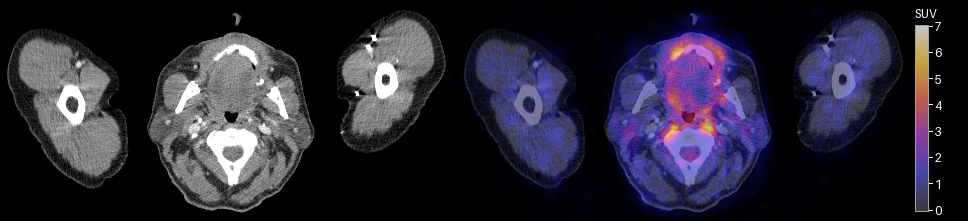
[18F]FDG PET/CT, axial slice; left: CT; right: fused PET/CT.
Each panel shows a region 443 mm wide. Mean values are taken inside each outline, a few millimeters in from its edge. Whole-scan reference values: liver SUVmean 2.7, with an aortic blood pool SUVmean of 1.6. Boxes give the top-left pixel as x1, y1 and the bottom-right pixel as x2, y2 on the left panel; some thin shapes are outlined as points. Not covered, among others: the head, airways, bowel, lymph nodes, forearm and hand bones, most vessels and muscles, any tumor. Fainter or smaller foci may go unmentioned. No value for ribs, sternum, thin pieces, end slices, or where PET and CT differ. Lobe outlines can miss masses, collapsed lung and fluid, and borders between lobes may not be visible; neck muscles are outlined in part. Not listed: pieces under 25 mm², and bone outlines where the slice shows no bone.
Level of the upper cervical spine.
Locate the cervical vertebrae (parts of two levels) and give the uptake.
At x1=211 y1=129 x2=256 y2=183 and x1=206 y1=132 x2=213 y2=143; SUVmean about 1.0.
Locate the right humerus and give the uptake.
At x1=58 y1=84 x2=84 y2=124; SUVmean about 0.6.
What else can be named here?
Left humerus: x1=375 y1=62 x2=397 y2=98; SUVmean about 0.6
Focal uptake at the level of the upper neck, left of the midline, next to the spine, at x1=242 y1=108 x2=258 y2=134: peak SUV 6.6 in this picture. There is a focus of increased uptake at the level of the upper neck, right of the midline, next to the spine (peak SUV 5.9 in this picture), at x1=207 y1=123 x2=225 y2=140. A focus of increased uptake lies at the level of the upper neck, over 4 cm in front of the spine, at x1=213 y1=44 x2=227 y2=58; peak SUV 5.8 in this picture. A focus of increased uptake lies at the level of the upper neck, over 4 cm in front of the spine, at x1=248 y1=43 x2=266 y2=59; peak SUV 4.8 in this picture. A focus of increased uptake lies at the level of the upper neck, right of the midline, in front of the spine, at x1=211 y1=93 x2=225 y2=112; peak SUV 4.5 in this picture. A focus of increased uptake lies at the level of the upper neck, near the midline, in front of the spine, at x1=227 y1=114 x2=237 y2=125; peak SUV 4.3 in this picture. At the edge of a vertebra, degenerative change or muscle can take up FDG; infection, inflammation or a tumor can look the same.